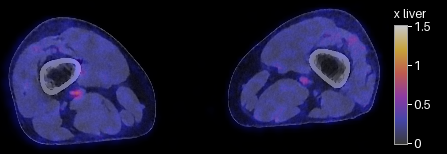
[18F]FDG PET/CT, axial view; PET fused with CT.
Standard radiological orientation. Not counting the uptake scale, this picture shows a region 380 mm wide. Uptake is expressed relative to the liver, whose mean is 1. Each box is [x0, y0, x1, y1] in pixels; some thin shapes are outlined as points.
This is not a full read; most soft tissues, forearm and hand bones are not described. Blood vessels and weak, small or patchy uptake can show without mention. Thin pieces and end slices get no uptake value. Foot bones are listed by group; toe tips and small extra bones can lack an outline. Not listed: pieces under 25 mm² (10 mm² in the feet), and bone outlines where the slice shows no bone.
The slice passes through the thighs.
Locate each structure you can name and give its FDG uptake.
Left femur, [309, 47, 350, 86], mean uptake 0.1 times the liver's. The right femur is at [39, 57, 81, 94], mean uptake 0.1 times the liver's.